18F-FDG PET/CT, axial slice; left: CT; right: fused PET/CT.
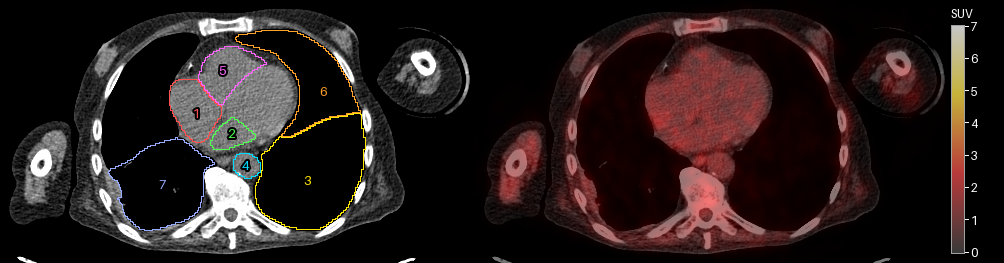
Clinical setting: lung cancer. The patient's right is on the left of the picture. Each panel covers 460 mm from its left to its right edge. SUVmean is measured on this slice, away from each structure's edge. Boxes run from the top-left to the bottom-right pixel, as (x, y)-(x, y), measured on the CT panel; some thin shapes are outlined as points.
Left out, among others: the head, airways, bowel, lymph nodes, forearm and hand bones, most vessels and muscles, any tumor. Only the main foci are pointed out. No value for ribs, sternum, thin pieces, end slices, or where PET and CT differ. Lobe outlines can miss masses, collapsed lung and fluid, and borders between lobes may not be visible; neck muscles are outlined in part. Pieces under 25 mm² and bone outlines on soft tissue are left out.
The slice passes through the chest.
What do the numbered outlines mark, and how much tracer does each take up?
1: right atrium, SUVmean 1.5
2: left atrium, SUVmean 1.5
3: left lower lobe, SUVmean 0.3
4: aorta, SUVmean 1.5
5: right ventricle, SUVmean 1.3
6: left upper lobe, SUVmean 0.2
7: right lower lobe, SUVmean 0.3
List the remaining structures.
Right middle lobe: (102, 34)-(197, 169); SUVmean 0.3
Myocardium: outline (267, 63) (286, 66) (294, 74) (298, 104) (283, 132) (269, 141) (259, 141) (258, 137) (272, 130) (289, 109) (292, 95) (289, 80) (272, 70) (265, 73) (246, 95) (233, 101) (228, 113) (225, 100) (245, 77); SUVmean 1.0
Left ventricle: (229, 71)-(291, 136); SUVmean 1.3
Left deep back muscles: (236, 231)-(274, 244)
Right deep back muscles: (185, 231)-(226, 246)
Left humerus: (411, 51)-(435, 75); SUVmean 0.9
Right humerus: (31, 149)-(51, 176); SUVmean 1.2
Sternum: (208, 18)-(243, 32)
Vertebrae (parts of two levels): (201, 174)-(260, 236) and (229, 231)-(234, 247); SUVmean 1.7
Right ribs: (105, 66)-(121, 98) and (93, 120)-(100, 139) and (93, 156)-(100, 173) and (101, 190)-(111, 213) and (175, 209)-(212, 236) and (119, 223)-(149, 242)
Left ribs: (335, 54)-(354, 82) and (362, 111)-(369, 130) and (364, 146)-(372, 167) and (355, 183)-(363, 202) and outline (250, 203) (264, 217) (288, 230) (278, 232) (270, 229) (257, 218) (249, 215) (248, 206) and (315, 219)-(343, 236)